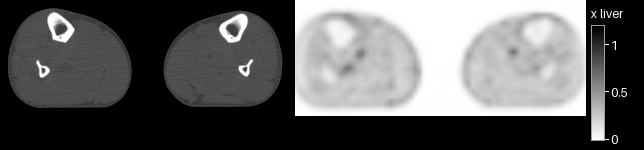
[18F]FDG PET/CT, axial slice (bone window); left: CT; right: PET, darker meaning more uptake.
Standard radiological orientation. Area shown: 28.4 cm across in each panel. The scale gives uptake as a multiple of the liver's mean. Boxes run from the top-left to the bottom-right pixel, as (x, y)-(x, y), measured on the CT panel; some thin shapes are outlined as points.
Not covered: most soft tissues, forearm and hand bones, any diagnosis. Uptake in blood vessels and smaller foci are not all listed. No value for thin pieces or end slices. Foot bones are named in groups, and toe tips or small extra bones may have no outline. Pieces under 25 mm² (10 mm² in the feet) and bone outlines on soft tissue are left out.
Lower legs.
[{"structure": "left fibula", "location": "(238, 59)-(252, 76)"}, {"structure": "right fibula", "location": "(36, 60)-(49, 77)"}, {"structure": "left tibia", "location": "(218, 13)-(248, 43)", "uptake": "mean uptake 0.2 times the liver's"}, {"structure": "right tibia", "location": "(46, 11)-(74, 43)", "uptake": "mean uptake 0.3 times the liver's"}]